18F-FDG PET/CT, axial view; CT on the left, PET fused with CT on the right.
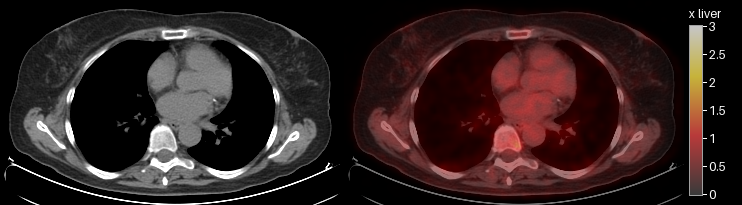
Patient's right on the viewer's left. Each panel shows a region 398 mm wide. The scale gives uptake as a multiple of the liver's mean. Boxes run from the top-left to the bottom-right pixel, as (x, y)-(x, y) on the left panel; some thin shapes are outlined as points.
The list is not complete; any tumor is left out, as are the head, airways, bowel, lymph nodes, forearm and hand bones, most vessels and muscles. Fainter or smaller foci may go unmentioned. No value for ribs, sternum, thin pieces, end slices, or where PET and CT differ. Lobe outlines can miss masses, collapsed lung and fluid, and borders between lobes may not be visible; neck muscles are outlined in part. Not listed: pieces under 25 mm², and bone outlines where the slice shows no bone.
Chest.
Outlined structures:
- Left lower lobe: (189, 110)-(272, 170) and (212, 117)-(222, 124); mean uptake 0.3 times the liver's
- Right lower lobe: (71, 90)-(149, 170) and (143, 105)-(151, 110); mean uptake 0.3 times the liver's
- Right middle lobe: (77, 41)-(166, 108); mean uptake 0.2 times the liver's
- Left upper lobe: (216, 41)-(273, 120); mean uptake 0.2 times the liver's
- Myocardium: (195, 63)-(231, 100)
- Left atrium: (158, 93)-(207, 121); mean uptake 0.8 times the liver's
- Right atrium: (146, 58)-(174, 91); mean uptake 0.7 times the liver's
- Left ventricle: (193, 77)-(201, 88)
- Right ventricle: (167, 46)-(218, 72); mean uptake 0.6 times the liver's
- Aorta: (178, 123)-(200, 147) and (176, 72)-(189, 89); mean uptake 0.8 times the liver's
- Left deep back muscles: (170, 167)-(197, 181); mean uptake 0.4 times the liver's
- Right deep back muscles: (134, 168)-(161, 183); mean uptake 0.5 times the liver's
- Left scapula: (269, 132)-(298, 157)
- Right scapula: (37, 122)-(64, 148)
- Sternum: (162, 30)-(186, 39)
- Vertebrae (parts of two levels): (150, 127)-(176, 152) and (151, 158)-(193, 171) and (163, 178)-(166, 184); mean uptake 1.1 times the liver's
- Right ribs: (84, 52)-(103, 70) and (67, 89)-(74, 103) and (66, 122)-(74, 146) and (88, 165)-(118, 178)
- Left ribs: (241, 48)-(259, 63) and (273, 89)-(278, 103) and (266, 126)-(276, 149) and (203, 167)-(241, 178)